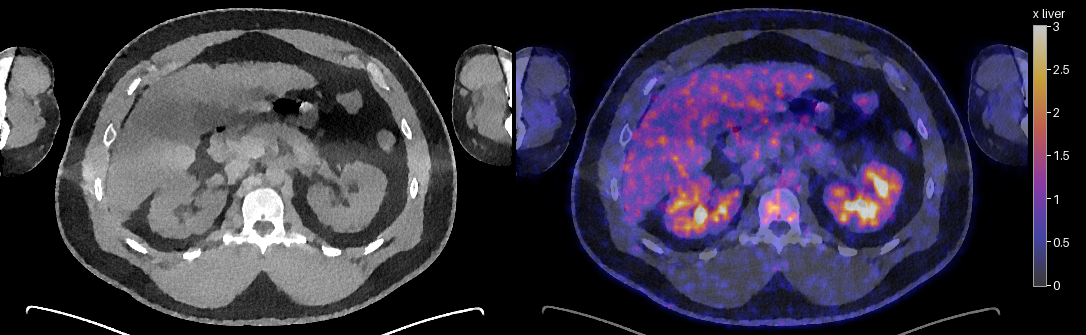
PET/CT with FDG, axial view; left: CT; right: fused PET/CT.
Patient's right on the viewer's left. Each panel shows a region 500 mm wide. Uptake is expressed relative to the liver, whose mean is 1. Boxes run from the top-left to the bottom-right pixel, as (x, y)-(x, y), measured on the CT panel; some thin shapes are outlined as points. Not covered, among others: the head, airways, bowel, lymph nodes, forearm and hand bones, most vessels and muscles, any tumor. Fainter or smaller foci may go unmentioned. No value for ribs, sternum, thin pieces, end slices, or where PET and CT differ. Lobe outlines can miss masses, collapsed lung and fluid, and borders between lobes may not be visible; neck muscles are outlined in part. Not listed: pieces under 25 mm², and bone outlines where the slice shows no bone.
Abdomen.
Structures:
Left kidney: (308, 162)-(387, 231); mean uptake 1.9 times the liver's
Right kidney: (147, 172)-(225, 237); mean uptake 1.7 times the liver's
Liver: outline (193, 63) (208, 63) (213, 69) (222, 63) (286, 63) (309, 72) (315, 84) (287, 88) (281, 93) (265, 91) (251, 104) (224, 113) (195, 138) (190, 134) (188, 141) (192, 143) (194, 140) (194, 159) (188, 167) (169, 177) (120, 219) (113, 213) (107, 194) (110, 162) (123, 145) (127, 126) (143, 128) (179, 101) (183, 95) (181, 83) (169, 85) (166, 80); here 1.0 times the whole liver's mean
Pancreas: (232, 122)-(306, 158); mean uptake 0.8 times the liver's
Stomach: (238, 94)-(317, 125); mean uptake 0.7 times the liver's; within 1 cm of its outline or inside it: peak uptake 2.1 times the liver's mean
Aorta: (265, 165)-(284, 184); mean uptake 1.0 times the liver's
Inferior vena cava: (224, 159)-(249, 177); mean uptake 0.7 times the liver's
Portal and splenic vein: (256, 145)-(283, 156)
Left deep back muscles: (268, 244)-(360, 300); mean uptake 0.2 times the liver's
Right deep back muscles: (157, 246)-(257, 303); mean uptake 0.2 times the liver's
Left psoas: (288, 204)-(299, 226)
Right psoas: (226, 201)-(239, 226)
Left humerus: (505, 112)-(511, 136) and (507, 83)-(511, 108)
Right humerus: (0, 89)-(9, 148)
Vertebra: (224, 189)-(306, 253); mean uptake 1.2 times the liver's
Right ribs: (104, 124)-(116, 145) and (95, 178)-(100, 199) and (126, 238)-(145, 252) and (183, 250)-(199, 258)
Left ribs: (401, 120)-(410, 137) and (411, 178)-(416, 197) and (365, 238)-(382, 252) and (323, 247)-(340, 256)
Increased uptake in or close to the left kidney lies at (324, 212)-(331, 221), (326, 195)-(362, 224) and (350, 170)-(380, 198); highest among them: peak over 3 x liver, where the scale ends. Increased uptake in or close to the right kidney lies at (154, 200)-(175, 212), (168, 204)-(191, 230) and (195, 201)-(212, 221); brightest of these: peak over 3 x liver, where the scale ends.